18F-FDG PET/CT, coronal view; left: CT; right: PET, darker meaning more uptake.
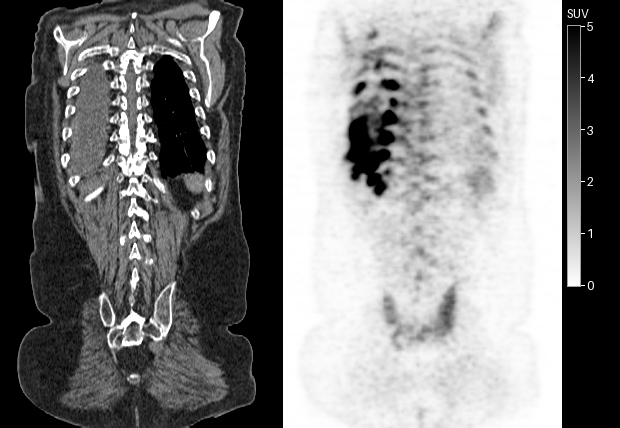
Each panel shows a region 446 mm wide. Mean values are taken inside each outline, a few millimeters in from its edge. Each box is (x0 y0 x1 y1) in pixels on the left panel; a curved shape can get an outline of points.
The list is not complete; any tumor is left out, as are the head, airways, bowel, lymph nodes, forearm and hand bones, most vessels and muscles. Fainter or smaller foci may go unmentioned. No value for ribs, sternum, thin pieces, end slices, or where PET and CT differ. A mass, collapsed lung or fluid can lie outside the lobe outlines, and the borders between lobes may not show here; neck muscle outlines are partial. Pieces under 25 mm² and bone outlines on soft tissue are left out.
The plane lies in the back part of the trunk.
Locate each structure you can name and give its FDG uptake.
Left lower lobe, (150 54 206 175), SUVmean 1.1. The spleen is at (183 173 203 192), SUVmean 1.9. Left deep back muscles (137 203 175 312) and (134 21 151 48): SUVmean 0.8. Right deep back muscles, (85 169 131 318) and (109 21 128 50), SUVmean 0.8. Left gluteus maximus (148 302 224 408): SUVmean 0.6. Right gluteus maximus, (65 298 122 408), SUVmean 0.5. Left gluteus medius: (174 291 180 301). Left ilium (154 282 175 335): SUVmean 2.8. Right ilium, (98 293 113 326), SUVmean 2.1. Sacrum and coccyx, (106 310 162 346) and (129 375 138 382), SUVmean 1.9. The left scapula is at outline 214,9 218,11 218,18 213,29 202,41 202,53 208,62 210,71 208,106 205,99 208,93 209,77 205,62 200,57 200,41 197,38 190,44 189,40 186,42 181,40 176,35 176,30 185,39 202,36 208,27 209,17, SUVmean 1.5. The right scapula is at outline 57,26 62,37 68,41 79,39 84,35 84,32 85,36 86,34 86,38 80,44 74,44 67,51 66,72 64,74 65,51 54,37 54,30, SUVmean 1.4. Vertebrae (parts of 16 levels) (131 13 135 18) and (129 24 133 33) and (126 38 133 48) and (119 45 150 63) and (110 47 118 55) and (114 60 127 74) and (133 62 142 72) and (120 77 125 91) and (136 79 139 91) and (121 98 125 110) and (136 99 139 108) and (118 113 125 134) and (137 115 142 129) and (117 130 128 155) and (136 130 146 153) and (115 152 148 175) and (117 173 122 181) and (123 175 150 196) and (143 188 157 202) and (119 190 122 198) and (128 197 144 217) and (145 212 148 221) and (128 222 144 239) and (145 235 150 241) and (119 237 123 243) and (129 242 139 260) and (149 259 152 264) and (131 268 138 282) and (131 283 134 290): SUVmean 2.2. Right ribs at outline 106,45 108,45 108,52 93,53 92,55 87,55 78,61 80,54 87,49 105,47 and (103 60 113 68) and (71 69 84 80) and (111 77 118 87) and (67 86 77 97) and (113 96 119 104) and (65 105 73 117) and (111 115 118 123) and (62 128 70 140) and (111 133 116 140) and (61 154 67 166) and (104 156 113 164) and (68 176 77 185) and (84 186 102 200). The left ribs are at (167 38 180 46) and outline 153,47 164,47 168,51 184,54 187,56 190,65 171,53 156,52 155,50 152,50 and (145 62 152 68) and (184 71 194 82) and (142 75 147 85) and (190 88 199 100) and (142 96 147 106) and (195 107 204 119) and (143 115 150 123) and (201 126 208 138) and (147 130 154 142) and (208 150 215 162) and (149 152 155 159) and (154 178 163 190) and (206 180 210 190) and (192 210 198 219).
An area of increased uptake lies in the lower chest or upper abdomen, right of the midline, covering (63 96 116 194); peak above SUV 5, the top of the scale. A focus of increased uptake lies in the chest, right of the midline, next to a right rib, at (95 79 116 91); peak above SUV 5, the top of the scale. Focal uptake at the edge of a right rib, at (71 81 83 93): peak above SUV 5, the top of the scale. There is a focus of increased uptake in the chest, right of the midline, next to a right rib (peak SUV 4.8 in this picture), at (90 58 102 68). Focal uptake in the lower chest or upper abdomen, right of the midline, at (102 171 105 174): peak SUV 4.7 in this picture. Focal uptake in the chest, right of the midline, next to the spine and a right rib, at (119 101 122 106): peak SUV 3.9 in this picture. At the edge of a vertebra, degenerative change or muscle can take up FDG; infection, inflammation or a tumor can look the same.